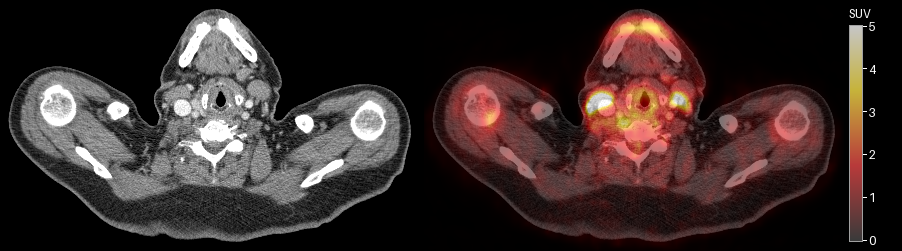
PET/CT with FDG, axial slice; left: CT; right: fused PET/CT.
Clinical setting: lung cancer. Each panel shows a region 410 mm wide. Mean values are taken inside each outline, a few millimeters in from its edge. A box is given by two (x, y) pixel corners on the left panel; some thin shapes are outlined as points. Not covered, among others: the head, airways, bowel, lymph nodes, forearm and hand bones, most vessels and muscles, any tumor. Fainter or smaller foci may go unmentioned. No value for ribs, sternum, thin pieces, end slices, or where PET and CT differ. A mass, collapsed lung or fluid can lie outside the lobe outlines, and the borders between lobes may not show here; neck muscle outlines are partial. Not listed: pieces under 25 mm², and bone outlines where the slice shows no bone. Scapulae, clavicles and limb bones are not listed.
Level of the lower cervical spine.
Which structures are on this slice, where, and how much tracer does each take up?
Left deep back muscles (part), (219, 155)-(246, 181), SUVmean 0.9. The right deep back muscles (part) are at (179, 156)-(206, 181), SUVmean 0.9. Cervical vertebrae (parts of two levels) (199, 121)-(235, 140) and (238, 133)-(246, 137) and outline (236, 139) (242, 142) (242, 149) (238, 151) (227, 148) (214, 165) (208, 158) (196, 154) (189, 146) (179, 145) (181, 141) (198, 141) (204, 150) (217, 155): SUVmean 1.8.
A focus of increased uptake lies at the level of the lower neck, far right of the midline, at (161, 91)-(189, 115); peak above SUV 5, the top of the scale. Focal uptake at the level of the lower neck, left of the midline, in front of the spine, at (246, 91)-(264, 109): peak above SUV 5, the top of the scale. Focal uptake at the level of the lower neck, right of the midline, next to the spine, at (192, 106)-(216, 128): peak SUV 4.1 in this picture. A focus of increased uptake lies at the level of the lower neck, over 4 cm in front of the spine, near the midline, at (200, 22)-(237, 33); peak SUV 3.7 in this picture. A focus of increased uptake lies at the level of the lower neck, left of the midline, in front of the spine, at (221, 100)-(232, 117); peak SUV 3.3 in this picture. There is a focus of increased uptake at the level of the lower neck, near the midline, in front of the spine (peak SUV 3.0 in this picture), at (210, 90)-(228, 99).